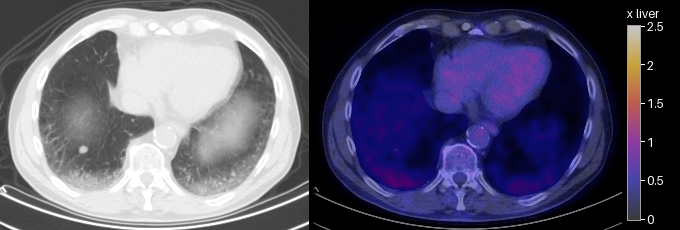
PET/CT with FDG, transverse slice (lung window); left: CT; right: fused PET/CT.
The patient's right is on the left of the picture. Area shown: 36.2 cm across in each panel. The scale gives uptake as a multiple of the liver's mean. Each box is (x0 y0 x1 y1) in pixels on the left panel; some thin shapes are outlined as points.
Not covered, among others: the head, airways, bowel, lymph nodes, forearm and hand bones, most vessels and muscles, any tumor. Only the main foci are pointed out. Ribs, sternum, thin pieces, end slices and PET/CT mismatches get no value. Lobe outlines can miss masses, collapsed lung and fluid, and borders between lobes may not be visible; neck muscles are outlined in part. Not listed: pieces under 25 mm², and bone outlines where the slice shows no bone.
The slice passes through the chest.
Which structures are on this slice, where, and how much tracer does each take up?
| Structure | Location | Uptake |
|---|---|---|
| left lower lobe | (171 89 275 196) and (242 55 258 76) | mean uptake 0.4 times the liver's |
| right lower lobe | (39 73 153 190) | mean uptake 0.4 times the liver's |
| right middle lobe | (50 30 118 87) | mean uptake 0.2 times the liver's |
| left upper lobe | (231 42 273 96) | - |
| myocardium | (166 47 236 118) | mean uptake 0.5 times the liver's |
| right atrium | (119 58 158 103) | mean uptake 0.6 times the liver's |
| left ventricle | (184 55 227 102) | mean uptake 0.8 times the liver's |
| right ventricle | (139 41 208 91) | mean uptake 0.6 times the liver's |
| aorta | (154 125 176 147) | mean uptake 0.6 times the liver's |
| inferior vena cava | (122 93 148 113) | - |
| left deep back muscles | (152 193 194 211) | mean uptake 0.3 times the liver's |
| right deep back muscles | (92 191 143 209) | mean uptake 0.4 times the liver's |
| sternum | (158 29 166 33) | - |
| vertebrae (parts of two levels) | (127 144 168 191) and (143 190 151 209) | mean uptake 0.6 times the liver's |
| right ribs | (62 27 88 51) and (37 68 47 88) and (32 103 37 119) and (34 137 41 154) and (110 171 130 191) and (51 177 78 196) | - |
| left ribs | (240 37 264 57) and (274 78 281 98) and (271 120 278 138) and (256 155 267 173) and (163 171 183 194) and (205 193 232 205) | - |